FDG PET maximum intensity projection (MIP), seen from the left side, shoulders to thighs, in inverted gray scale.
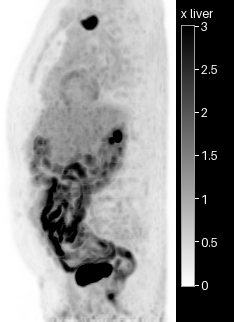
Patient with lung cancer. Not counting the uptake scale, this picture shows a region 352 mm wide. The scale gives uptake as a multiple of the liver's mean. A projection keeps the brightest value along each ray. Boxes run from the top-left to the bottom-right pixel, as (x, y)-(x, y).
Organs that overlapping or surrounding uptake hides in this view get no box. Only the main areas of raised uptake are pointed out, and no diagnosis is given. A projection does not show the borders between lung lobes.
| Structure | Location | Uptake |
|---|---|---|
| heart | (38, 59)-(104, 115) | peak uptake 1.6 times the liver's mean |
| urinary bladder | (61, 249)-(125, 287) | peak above 3 times the liver's mean, the top of the scale |
| kidney region | (89, 116)-(129, 190) | peak above 3 times the liver's mean, the top of the scale |
There is a focus of increased uptake at the level of the chest (peak above 3 times the liver's mean, the top of the scale), at (79, 14)-(99, 29).
Further areas of uptake project over the abdomen or pelvis at (39, 192)-(70, 260), (64, 195)-(88, 237), (43, 176)-(71, 203), (62, 162)-(87, 179), (116, 246)-(132, 262) and (84, 154)-(93, 165); brightest of these: peak above 3 times the liver's mean, the top of the scale.